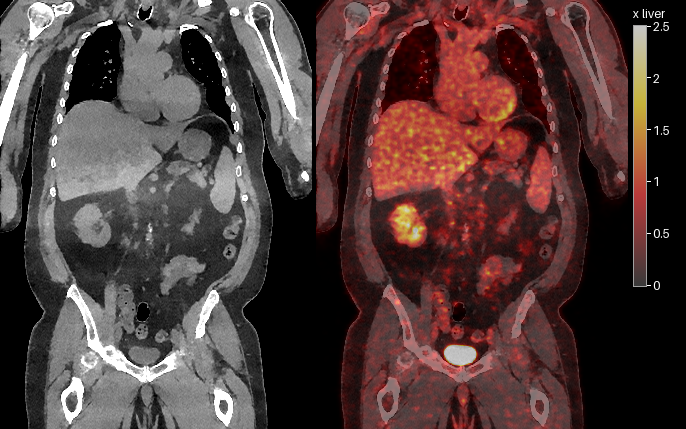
PET/CT with FDG, coronal view; CT on the left, PET fused with CT on the right.
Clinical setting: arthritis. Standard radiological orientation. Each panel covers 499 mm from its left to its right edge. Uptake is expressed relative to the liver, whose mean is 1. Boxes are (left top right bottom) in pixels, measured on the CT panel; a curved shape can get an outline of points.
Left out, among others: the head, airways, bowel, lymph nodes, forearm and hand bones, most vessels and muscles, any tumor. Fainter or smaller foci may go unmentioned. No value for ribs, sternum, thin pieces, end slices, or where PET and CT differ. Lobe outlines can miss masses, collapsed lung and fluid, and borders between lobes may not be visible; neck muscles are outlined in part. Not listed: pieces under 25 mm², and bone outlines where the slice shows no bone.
The plane lies in the middle of the trunk.
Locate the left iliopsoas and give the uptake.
Outline 205,291 207,291 205,302 194,326 193,335 199,348 199,358 213,360 213,378 210,383 206,383 202,371 197,367 196,359 189,350 183,347 178,335 183,315; mean uptake 0.2 times the liver's.
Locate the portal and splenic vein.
At (173 166 188 175).
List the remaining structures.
Right gluteus minimus: (71 301 82 343); mean uptake 0.2 times the liver's
Left ilium: outline 212,289 217,293 218,300 209,311 204,323 203,333 200,337 197,337 196,326 200,320 201,311 208,294; mean uptake 0.4 times the liver's
Right upper lobe: (72 24 118 74); mean uptake 0.3 times the liver's
Left kidney: (185 223 192 230)
Right kidney: (74 203 109 247); mean uptake 1.5 times the liver's
Left thyroid lobe: (155 4 157 8)
Pulmonary artery: (153 51 170 70); mean uptake 0.9 times the liver's
Left upper lobe: outline 189,29 198,31 206,39 211,52 215,56 221,74 221,85 224,90 223,99 230,110 229,119 232,129 229,121 216,113 208,103 207,88 204,83 196,78 185,65 182,58 182,43 180,40 182,39 183,31; mean uptake 0.3 times the liver's
Left femur: (214 388 232 425); mean uptake 0.3 times the liver's
Pancreas: (186 168 206 187) and (168 160 189 168); mean uptake 0.6 times the liver's
Right scapula: (52 0 72 17); mean uptake 0.4 times the liver's
Left scapula: (231 8 237 14)
Left external iliac or femoral vein: (171 334 177 345)
Right ribs: (97 20 111 25) and (82 33 89 38) and (72 49 78 55) and (68 65 72 73) and (65 81 68 89) and (60 98 64 107) and (57 114 61 123) and (51 135 56 144) and (51 158 54 167) and (51 188 54 195)
Left ventricle: (153 80 193 115); mean uptake 0.9 times the liver's
Stomach: (179 128 210 160); mean uptake 0.9 times the liver's
Right ilium, acetabulum and pubic bone: outline 70,285 76,286 90,313 98,343 102,348 111,345 114,349 120,351 132,364 144,368 145,378 142,382 134,374 118,369 91,348 88,343 86,326 81,311 75,301 67,295; mean uptake 0.5 times the liver's
Spleen: (210 146 235 212); mean uptake 0.8 times the liver's
Left adrenal gland: (166 179 174 193)
Right gluteus medius: (49 303 71 362); mean uptake 0.3 times the liver's
Right femur: (61 376 82 423) and (81 350 96 370); mean uptake 0.3 times the liver's
Left clavicle: (197 0 209 7)
Inferior vena cava: (124 165 143 199); mean uptake 1.0 times the liver's
Liver: (56 100 185 199); mean uptake on this slice 1.0 times the whole liver's mean
Right humerus: outline 34,0 41,0 50,5 53,11 53,18 50,24 46,25 29,43 22,74 17,83 17,89 15,90 0,144 0,105 2,96 6,86 9,84 16,60 28,44 29,19 27,11; mean uptake 0.2 times the liver's
Right iliac artery: (115 321 120 328)
Urinary bladder: (128 345 159 363); peak above 2.5 times the liver's mean, the top of the scale
Right atrium: (120 75 154 118); mean uptake 0.9 times the liver's
Left gluteus medius: (214 310 235 344); mean uptake 0.2 times the liver's
Right iliopsoas: (80 286 114 343); mean uptake 0.3 times the liver's
Left external iliac artery: (171 329 177 334)
Myocardium: outline 171,74 182,74 194,81 198,86 199,97 201,98 196,113 181,122 171,122 165,118 160,108 169,115 185,115 193,107 194,93 191,86 184,80 171,80 170,82 165,80; mean uptake 1.0 times the liver's
Right lower lobe: (65 101 76 109) and (97 96 112 100)
Left gluteus minimus: outline 214,306 217,306 218,318 213,326 213,334 224,345 223,350 220,350 214,336 208,330 208,318; mean uptake 0.2 times the liver's
Right middle lobe: (65 70 116 103); mean uptake 0.2 times the liver's
Left ribs: (180 24 196 32) and (205 35 211 42) and (214 51 220 60) and (221 68 225 77) and (225 86 229 95) and (230 104 234 110) and (235 121 237 130) and (237 143 241 152) and (236 165 240 175) and (242 195 246 200)
Left pubic bone: (147 355 173 380); mean uptake 0.4 times the liver's
Aorta: (133 31 160 85) and (146 229 151 239); mean uptake 0.8 times the liver's
Left humerus: outline 255,1 261,1 270,8 272,15 271,29 295,101 296,122 292,119 281,91 278,89 277,81 266,58 257,30 246,19 246,15 249,14 250,4 and (301 170 308 179); mean uptake 0.2 times the liver's
Right external iliac vein: (115 328 121 340)
On PET there is increased uptake at (87 208 92 212), (90 221 93 228) and (96 228 103 238), in or next to the right kidney (highest among them: peak above 2.5 times the liver's mean, the top of the scale).